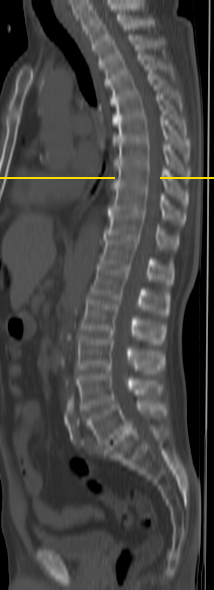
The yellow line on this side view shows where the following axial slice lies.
The line crosses the T9 vertebral body.
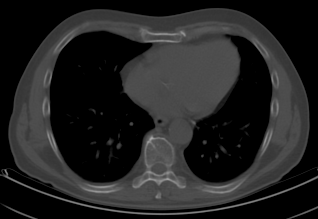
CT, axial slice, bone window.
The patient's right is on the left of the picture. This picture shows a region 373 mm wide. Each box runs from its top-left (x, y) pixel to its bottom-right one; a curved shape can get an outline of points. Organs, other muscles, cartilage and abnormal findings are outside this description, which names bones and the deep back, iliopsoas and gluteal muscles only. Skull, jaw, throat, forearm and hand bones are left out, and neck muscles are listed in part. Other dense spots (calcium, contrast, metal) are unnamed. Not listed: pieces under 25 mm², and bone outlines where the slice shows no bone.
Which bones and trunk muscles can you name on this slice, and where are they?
| Structure | Location |
|---|---|
| part of T8 | (156, 193) to (160, 198) |
| T9 | (132, 137) to (185, 187) |
| left rib 5 | (254, 41) to (268, 58) |
| left rib 6 | (271, 72) to (278, 88) |
| left rib 7 | (271, 100) to (278, 116) |
| left rib 8 | (261, 130) to (272, 155) |
| left rib 9 | (198, 179) to (244, 192) |
| right rib 5 | (54, 32) to (72, 53) |
| right rib 6 | (43, 70) to (51, 87) |
| right rib 7 | (43, 99) to (49, 116) |
| right rib 8 | (47, 131) to (60, 160) |
| right rib 9 | (81, 184) to (120, 192) |
| sternum | (142, 31) to (181, 42) |
| left paraspinal muscles | (163, 183) to (197, 199) |
| right paraspinal muscles | (124, 183) to (154, 198) |